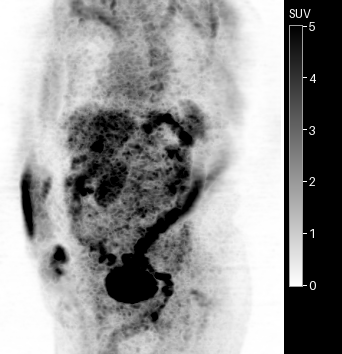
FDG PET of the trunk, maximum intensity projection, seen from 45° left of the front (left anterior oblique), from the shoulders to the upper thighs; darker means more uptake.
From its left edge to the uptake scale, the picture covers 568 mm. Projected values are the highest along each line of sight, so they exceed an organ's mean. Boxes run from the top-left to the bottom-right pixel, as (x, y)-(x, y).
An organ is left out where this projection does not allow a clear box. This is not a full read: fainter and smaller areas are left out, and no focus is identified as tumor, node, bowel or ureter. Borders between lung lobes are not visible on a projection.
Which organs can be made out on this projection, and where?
Visible uptake, head to foot:
Spleen: (166, 100)-(209, 144); around SUV 3.1 as projected
Liver: (64, 102)-(149, 192); around SUV 3.3 as projected
Left kidney: (156, 142)-(195, 201); peak above the display maximum of SUV 5
Right kidney: (89, 157)-(135, 215); peak above the display maximum of SUV 5
Bladder: (103, 254)-(160, 309); peak above the display maximum of SUV 5
Increased uptake in the lower chest or upper abdomen, left of the midline covers (140, 113)-(194, 147) (peak above the display maximum of SUV 5). An area of increased uptake lies in or next to an elbow, forearm or hand, covering (20, 173)-(34, 236); peak above the display maximum of SUV 5. A focus of increased uptake lies in or next to an elbow, forearm or hand, at (121, 265)-(128, 270); peak above the display maximum of SUV 5. An area of increased uptake lies in or next to an elbow, forearm or hand, covering (179, 179)-(202, 218); peak above the display maximum of SUV 5. Increased uptake over the liver covers (94, 115)-(134, 145) (peak above the display maximum of SUV 5). A focus of increased uptake lies in the lower chest or upper abdomen, left of the midline, at (130, 143)-(143, 154); peak above the display maximum of SUV 5.
Further areas of uptake project over the abdomen or pelvis at (133, 202)-(182, 263), (71, 160)-(104, 203), (154, 271)-(174, 303), (97, 253)-(117, 266), (51, 245)-(66, 264) and (149, 304)-(165, 323); brightest of these: peak above the display maximum of SUV 5.